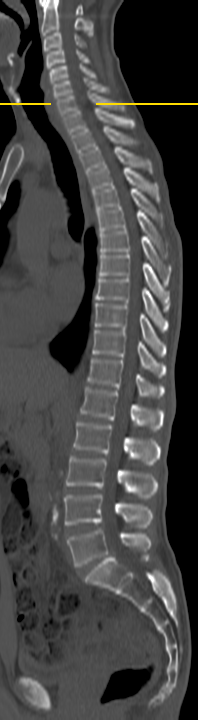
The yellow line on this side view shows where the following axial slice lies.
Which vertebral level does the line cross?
The line runs through the body of C7.
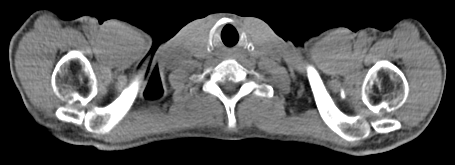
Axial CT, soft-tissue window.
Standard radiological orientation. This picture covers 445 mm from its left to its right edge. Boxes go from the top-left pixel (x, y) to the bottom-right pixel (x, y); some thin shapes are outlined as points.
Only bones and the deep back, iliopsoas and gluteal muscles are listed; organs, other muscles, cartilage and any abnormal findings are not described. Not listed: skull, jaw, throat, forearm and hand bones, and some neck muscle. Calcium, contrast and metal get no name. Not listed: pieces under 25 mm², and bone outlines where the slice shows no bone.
[{"structure": "C7 vertebra", "location": "outline (225, 60) (234, 60) (248, 71) (238, 81) (215, 80) (214, 84) (225, 97) (231, 99) (241, 86) (252, 86) (234, 103) (232, 125) (222, 100) (204, 90) (203, 82) (190, 79) (193, 74) (203, 74)"}, {"structure": "part of T1", "location": "(242, 82) to (272, 96)"}, {"structure": "left clavicle", "location": "outline (307, 66) (317, 72) (339, 111) (350, 117) (363, 117) (367, 125) (365, 135) (347, 139) (326, 123) (319, 111)"}, {"structure": "right clavicle", "location": "(84, 80) to (138, 132)"}, {"structure": "left humerus", "location": "(361, 60) to (408, 113)"}, {"structure": "right humerus", "location": "(51, 50) to (97, 105)"}, {"structure": "left scapula", "location": "(372, 113) to (399, 132)"}, {"structure": "right scapula", "location": "(56, 104) to (86, 123)"}, {"structure": "left deep back muscles (part)", "location": "(238, 99) to (263, 124)"}, {"structure": "right deep back muscles (part)", "location": "(192, 96) to (221, 121)"}]